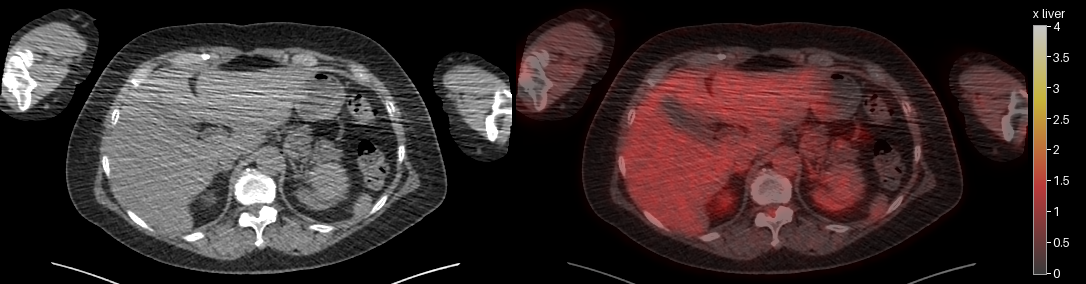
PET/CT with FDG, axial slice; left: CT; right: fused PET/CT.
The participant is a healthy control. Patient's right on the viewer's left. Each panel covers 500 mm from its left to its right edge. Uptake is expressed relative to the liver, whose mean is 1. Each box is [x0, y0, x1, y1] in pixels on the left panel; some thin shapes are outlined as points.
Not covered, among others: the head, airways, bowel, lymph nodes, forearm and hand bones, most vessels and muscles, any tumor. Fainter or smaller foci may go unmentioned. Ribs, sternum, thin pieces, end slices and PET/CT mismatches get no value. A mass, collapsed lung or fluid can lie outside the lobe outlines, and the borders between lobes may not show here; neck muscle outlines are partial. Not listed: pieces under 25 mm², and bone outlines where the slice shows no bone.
The slice passes through the abdomen.
The left adrenal is at [292, 164, 301, 179]. Right adrenal at [215, 165, 232, 179]. Left kidney: [301, 191, 321, 207]. Liver, [109, 67, 318, 233], mean uptake on this slice 1.0 times the whole liver's mean. Pancreas, [290, 128, 344, 161], about 0.6 x liver. The spleen is at [307, 162, 374, 216], about 0.8 x liver. Stomach with its contents, [296, 70, 344, 124], about 0.4 x liver. Aorta [256, 150, 283, 175]: about 0.8 x liver. IVC [218, 147, 241, 166]: about 0.8 x liver. Portal or splenic vein: [206, 133, 223, 139] and [287, 148, 295, 158]. Left paraspinal muscles, [266, 222, 322, 251], about 0.3 x liver. Right paraspinal muscles, [198, 225, 254, 256], about 0.3 x liver. Left humerus, [485, 90, 511, 139], about 0.2 x liver. The right humerus is at [5, 55, 35, 109], about 0.2 x liver. The vertebrae (parts of two levels) are at [235, 174, 274, 204] and [261, 206, 274, 213] and outline 261,212 266,215 276,213 274,221 264,225 260,232 262,242 255,244 257,231 251,225 241,225 241,222 248,217 257,219 and [240, 212, 247, 221]. Right ribs: [112, 109, 119, 124] and [103, 157, 108, 174] and [127, 211, 153, 230] and [184, 232, 202, 239]. Left ribs: [386, 103, 393, 111] and [398, 146, 404, 161] and [371, 197, 385, 213] and [311, 225, 331, 231].